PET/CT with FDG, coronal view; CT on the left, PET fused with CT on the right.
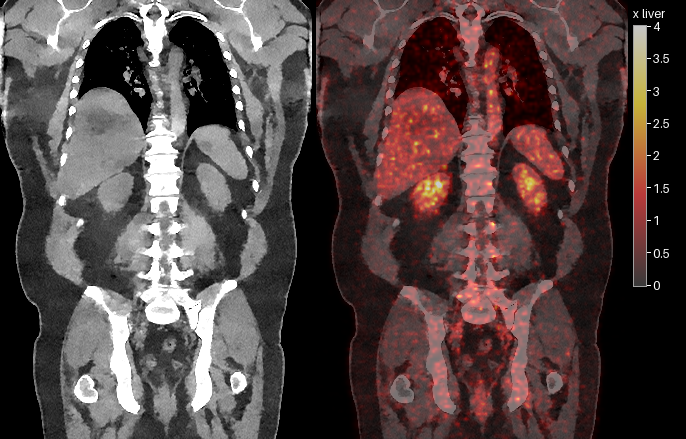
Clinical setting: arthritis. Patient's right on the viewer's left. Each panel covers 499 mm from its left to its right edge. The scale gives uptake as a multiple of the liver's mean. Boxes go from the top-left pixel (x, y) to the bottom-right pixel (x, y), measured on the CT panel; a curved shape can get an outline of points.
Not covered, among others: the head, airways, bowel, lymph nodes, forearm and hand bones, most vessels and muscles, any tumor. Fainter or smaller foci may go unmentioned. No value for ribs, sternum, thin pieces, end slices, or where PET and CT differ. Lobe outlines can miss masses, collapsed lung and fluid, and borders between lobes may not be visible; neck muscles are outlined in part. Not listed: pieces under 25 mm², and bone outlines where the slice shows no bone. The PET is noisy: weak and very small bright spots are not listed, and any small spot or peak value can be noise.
The plane lies in the back part of the trunk.
Left kidney, (196, 161) to (230, 209), mean uptake 1.7 times the liver's. Right kidney (97, 171) to (132, 209): mean uptake 2.3 times the liver's. The liver is at (63, 88) to (141, 197), mean uptake on this slice 1.1 times the whole liver's mean. The left lower lobe is at (184, 56) to (235, 134), mean uptake 0.4 times the liver's. Right lower lobe outline (121, 68) (125, 68) (121, 71) (123, 79) (139, 83) (138, 75) (142, 74) (148, 85) (151, 100) (148, 105) (144, 129) (128, 101) (118, 90) (107, 85) (93, 85) (79, 95) (79, 86) (84, 75) (116, 75) (121, 72) and (129, 63) to (135, 67): mean uptake 0.5 times the liver's. Right middle lobe: (84, 66) to (120, 74). Left upper lobe (169, 15) to (226, 69): mean uptake 0.4 times the liver's. Right upper lobe (85, 16) to (142, 67): mean uptake 0.4 times the liver's. Spleen (194, 124) to (247, 178): mean uptake 1.1 times the liver's. The aorta is at (168, 48) to (185, 134), mean uptake 1.3 times the liver's. The left deep back muscles are at (162, 0) to (175, 5). The right deep back muscles are at (136, 0) to (145, 2). Left gluteus maximus (235, 374) to (260, 438): mean uptake 0.2 times the liver's. Right gluteus maximus (68, 408) to (87, 438): mean uptake 0.2 times the liver's. The left gluteus medius is at (218, 289) to (256, 370), mean uptake 0.3 times the liver's. The right gluteus medius is at (65, 299) to (100, 379), mean uptake 0.3 times the liver's. The left gluteus minimus is at (219, 348) to (227, 364). The right gluteus minimus is at outline (107, 326) (111, 331) (111, 349) (109, 350) (107, 362) (100, 372) (88, 373) (94, 367) (98, 355) (104, 349) (103, 336), mean uptake 0.4 times the liver's. Left psoas at (181, 203) to (192, 219) and (185, 239) to (194, 248). The left iliopsoas is at (202, 288) to (213, 300). The right iliopsoas is at (105, 291) to (128, 313), mean uptake 0.2 times the liver's. The right psoas is at (133, 239) to (142, 248) and (144, 201) to (147, 208). Left ilium and ischium outline (229, 279) (235, 280) (235, 287) (230, 289) (215, 305) (211, 320) (210, 359) (209, 367) (207, 368) (211, 392) (209, 399) (199, 408) (194, 409) (191, 404) (196, 394) (196, 371) (194, 369) (196, 368) (196, 360) (202, 345) (202, 340) (196, 333) (199, 311) (207, 308) (212, 303) (224, 281): mean uptake 0.6 times the liver's. Right hip bone outline (88, 285) (94, 285) (99, 289) (106, 303) (117, 315) (125, 315) (128, 334) (123, 343) (123, 348) (125, 349) (130, 370) (132, 398) (139, 405) (135, 412) (130, 412) (119, 403) (116, 390) (117, 378) (109, 364) (114, 348) (112, 323) (108, 318) (107, 311) (95, 303) (95, 300) (90, 295) (84, 293): mean uptake 0.6 times the liver's. Sacrum (146, 310) to (179, 323) and (185, 301) to (199, 328): mean uptake 0.8 times the liver's. The left femur is at (231, 371) to (245, 392), mean uptake 0.2 times the liver's. Right femur, (75, 375) to (96, 402), mean uptake 0.1 times the liver's. Left scapula outline (215, 0) (225, 6) (237, 6) (244, 0) (242, 10) (251, 24) (252, 33) (259, 36) (261, 40) (259, 48) (256, 50) (253, 48) (250, 26) (244, 15) (238, 10) (224, 7): mean uptake 0.3 times the liver's. Right scapula outline (58, 0) (62, 0) (66, 8) (81, 8) (72, 10) (62, 19) (57, 26) (56, 48) (52, 48) (47, 40) (49, 34) (55, 32) (58, 20) (63, 15) (62, 4) and (83, 0) to (90, 7): mean uptake 0.2 times the liver's. The vertebrae (parts of 13 levels) are at outline (131, 0) (134, 0) (136, 3) (140, 3) (141, 4) (150, 4) (151, 3) (155, 3) (156, 1) (157, 3) (159, 4) (162, 4) (165, 8) (167, 8) (167, 10) (161, 10) (161, 9) (159, 7) (158, 7) (158, 6) (155, 3) (152, 3) (150, 7) (147, 8) (146, 10) (140, 10) (140, 8) (138, 7) (138, 4) (137, 3) (132, 3) (131, 2) and (140, 11) to (167, 32) and (146, 33) to (163, 47) and (149, 48) to (160, 62) and outline (154, 120) (160, 120) (160, 127) (170, 132) (158, 132) (147, 134) (149, 133) (149, 131) (153, 130) (156, 127) (157, 125) and (146, 135) to (174, 153) and (146, 154) to (178, 172) and (147, 174) to (178, 194) and (151, 196) to (177, 210) and (171, 221) to (179, 232) and (147, 223) to (158, 233) and (138, 240) to (160, 257) and (170, 244) to (182, 255) and (136, 261) to (159, 279) and (170, 263) to (193, 279) and (138, 281) to (192, 308) and (171, 281) to (177, 285), mean uptake 0.8 times the liver's. Right ribs: (126, 13) to (139, 20) and (96, 19) to (109, 27) and (82, 40) to (88, 48) and (76, 59) to (82, 67) and (72, 76) to (78, 82) and (70, 90) to (76, 97) and (69, 106) to (74, 114) and (66, 126) to (71, 138) and (61, 154) to (64, 165) and (59, 196) to (64, 204) and (77, 219) to (82, 225). Left ribs: (169, 11) to (206, 20) and (216, 33) to (223, 39) and (224, 51) to (229, 59) and (230, 69) to (235, 77) and (232, 85) to (238, 93) and (235, 101) to (241, 110) and (238, 120) to (243, 129) and (247, 146) to (251, 157) and (253, 180) to (258, 190) and (242, 210) to (246, 218).
Increased uptake in or close to the left kidney lies at (205, 170) to (221, 190), (206, 190) to (207, 197) and (218, 193) to (226, 203); highest among them: peak uptake 3.3 times the liver's mean. Increased uptake in or close to the right kidney lies at (99, 184) to (105, 190), (105, 175) to (129, 207) and (126, 165) to (129, 168); brightest of these: peak above 4 times the liver's mean, the top of the scale.